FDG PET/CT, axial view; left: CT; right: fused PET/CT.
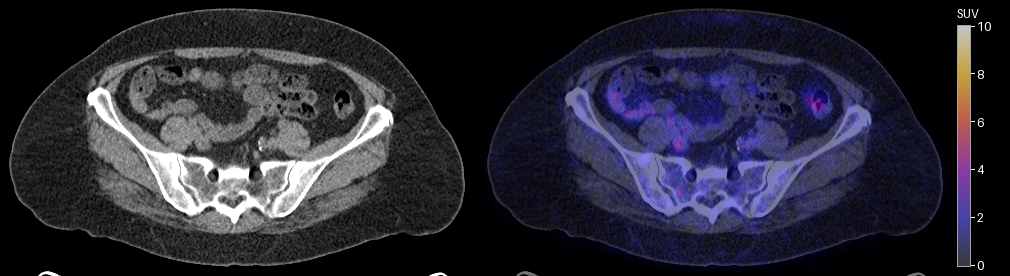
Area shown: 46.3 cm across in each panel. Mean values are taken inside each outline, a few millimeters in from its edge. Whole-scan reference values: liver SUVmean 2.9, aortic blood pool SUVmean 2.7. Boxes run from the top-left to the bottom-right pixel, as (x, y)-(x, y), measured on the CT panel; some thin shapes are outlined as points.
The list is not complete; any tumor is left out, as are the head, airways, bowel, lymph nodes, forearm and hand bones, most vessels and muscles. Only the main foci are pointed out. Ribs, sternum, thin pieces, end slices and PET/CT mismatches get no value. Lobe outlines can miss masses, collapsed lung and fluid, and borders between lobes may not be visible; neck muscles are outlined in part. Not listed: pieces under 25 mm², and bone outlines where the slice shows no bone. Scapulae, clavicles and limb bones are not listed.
Pelvis.
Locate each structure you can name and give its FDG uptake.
Outlined structures:
Left iliac vein: (267, 138)-(278, 149)
Right iliac vein: (194, 126)-(201, 139)
Left deep back muscles: (241, 212)-(264, 231); SUVmean about 0.8
Right deep back muscles: (196, 210)-(229, 233); SUVmean about 1.0
Left gluteus maximus: outline (364, 181) (374, 181) (374, 186) (360, 202) (306, 225) (288, 228) (288, 221) (302, 210); SUVmean about 0.6
Right gluteus maximus: outline (97, 167) (110, 170) (154, 200) (166, 204) (177, 222) (153, 219) (108, 196) (97, 183) (94, 174); SUVmean about 0.6
Left gluteus medius: outline (382, 132) (387, 135) (386, 156) (377, 168) (320, 196) (308, 194) (313, 184) (339, 158) (360, 149); SUVmean about 0.7
Right gluteus medius: (88, 115)-(155, 188); SUVmean about 0.8
Left iliopsoas: (278, 117)-(363, 159); SUVmean about 0.9
Right iliopsoas: (121, 117)-(195, 151); SUVmean about 1.1
Left hip bone: outline (376, 104) (389, 110) (392, 122) (380, 133) (330, 160) (297, 206) (284, 216) (274, 216) (274, 201) (290, 186) (291, 164) (320, 160) (346, 146) (359, 133) (370, 107); SUVmean about 1.4
Right hip bone: outline (97, 87) (107, 89) (116, 117) (145, 147) (162, 154) (173, 152) (178, 155) (178, 182) (192, 200) (192, 213) (185, 213) (165, 199) (145, 155) (132, 140) (102, 119) (92, 103) (90, 105) (88, 94); SUVmean about 1.5
Sacrum: (179, 157)-(290, 223); SUVmean about 1.7